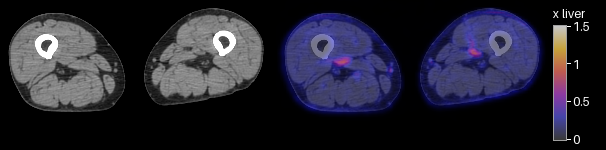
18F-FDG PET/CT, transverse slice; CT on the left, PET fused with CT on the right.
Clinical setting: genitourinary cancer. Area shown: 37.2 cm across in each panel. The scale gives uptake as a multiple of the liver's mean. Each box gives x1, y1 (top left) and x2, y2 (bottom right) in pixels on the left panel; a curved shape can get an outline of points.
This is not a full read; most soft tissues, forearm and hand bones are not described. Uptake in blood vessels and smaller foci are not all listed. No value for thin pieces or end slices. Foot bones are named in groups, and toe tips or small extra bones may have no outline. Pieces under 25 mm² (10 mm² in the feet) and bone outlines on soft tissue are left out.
Thighs.
Left femur, x1=213 y1=30 x2=235 y2=55, mean uptake 0.1 times the liver's. Right femur, x1=35 y1=34 x2=57 y2=58, mean uptake 0.1 times the liver's.